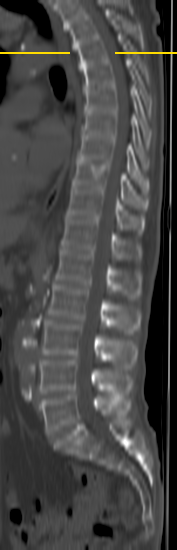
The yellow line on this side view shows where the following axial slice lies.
Level: T5.
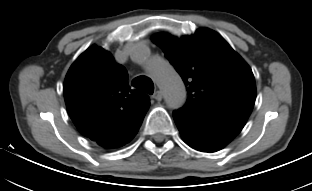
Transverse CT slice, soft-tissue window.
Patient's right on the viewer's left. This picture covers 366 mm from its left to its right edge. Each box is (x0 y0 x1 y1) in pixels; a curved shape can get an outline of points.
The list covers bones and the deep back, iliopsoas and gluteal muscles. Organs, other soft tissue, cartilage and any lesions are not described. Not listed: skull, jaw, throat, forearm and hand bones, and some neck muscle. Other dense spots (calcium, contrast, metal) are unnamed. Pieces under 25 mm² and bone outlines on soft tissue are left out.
Anatomy:
- T5: (144 107 173 134) and (144 143 172 157)
- Part of T6: (146 141 153 145) and (165 141 171 145)
- Left rib 2: (220 32 234 48)
- Left rib 3: (252 67 258 78)
- Left rib 4: (255 95 261 109)
- Left rib 5: (241 122 251 136)
- Left rib 6: (196 149 229 158) and (172 131 191 153)
- Right rib 2: (73 44 88 60)
- Right rib 3: (57 83 61 94)
- Right rib 4: (61 109 67 123)
- Right rib 5: (78 137 89 148)
- Right rib 6: outline 143,135 144,139 130,155 115,159 101,157 127,149
- Sternum: (127 16 184 40)
- Left scapula: outline 267,111 275,111 277,114 266,123 260,138 247,149 234,154 222,164 218,164 219,161 228,155 240,148 247,147 259,137
- Right scapula: outline 42,112 52,113 56,130 64,141 71,147 87,153 98,164 93,163 86,156 74,151 64,143 57,136 52,124 47,119 41,117 40,114
- Left paraspinal muscles: (163 150 185 165)
- Right paraspinal muscles: (131 151 155 166)